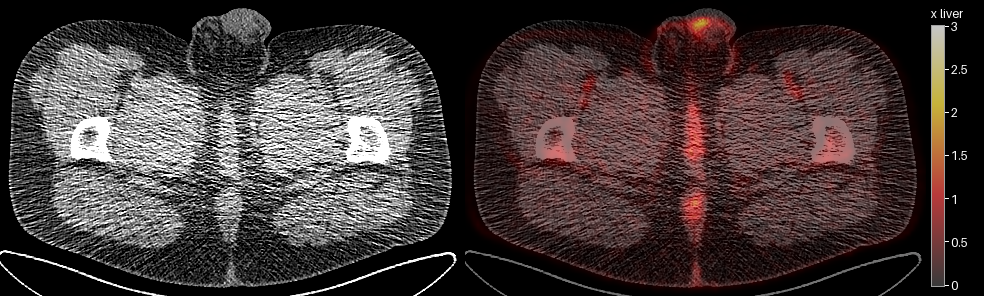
FDG PET/CT, transverse slice; CT on the left, PET fused with CT on the right.
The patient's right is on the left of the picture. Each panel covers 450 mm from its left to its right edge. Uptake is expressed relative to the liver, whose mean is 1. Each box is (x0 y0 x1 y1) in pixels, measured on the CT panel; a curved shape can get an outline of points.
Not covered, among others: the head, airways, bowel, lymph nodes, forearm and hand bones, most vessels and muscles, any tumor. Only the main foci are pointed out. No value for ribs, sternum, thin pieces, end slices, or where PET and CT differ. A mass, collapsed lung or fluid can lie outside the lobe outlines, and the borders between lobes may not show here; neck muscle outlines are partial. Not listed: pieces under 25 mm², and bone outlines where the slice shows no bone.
Level of the upper thighs, below the pelvic bones.
Anatomy and uptake:
- Left gluteus maximus: (278 176 406 243); mean uptake 0.2 times the liver's
- Right gluteus maximus: (58 173 179 244); mean uptake 0.2 times the liver's
- Left femur: (346 116 390 162); mean uptake 0.5 times the liver's
- Right femur: (70 116 111 161); mean uptake 0.4 times the liver's